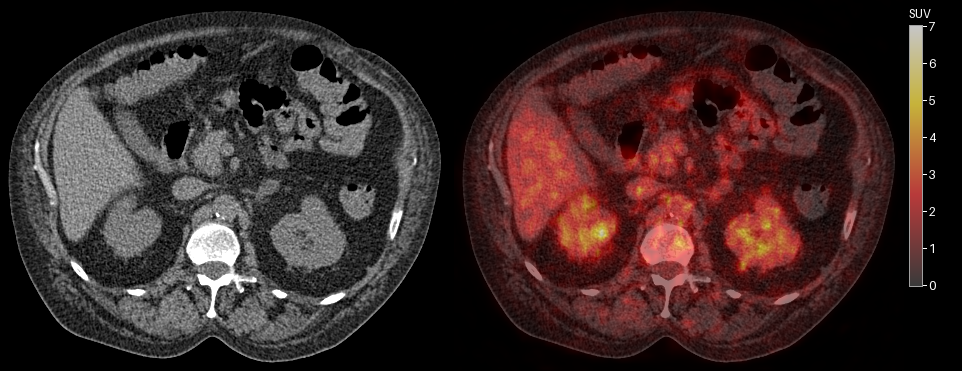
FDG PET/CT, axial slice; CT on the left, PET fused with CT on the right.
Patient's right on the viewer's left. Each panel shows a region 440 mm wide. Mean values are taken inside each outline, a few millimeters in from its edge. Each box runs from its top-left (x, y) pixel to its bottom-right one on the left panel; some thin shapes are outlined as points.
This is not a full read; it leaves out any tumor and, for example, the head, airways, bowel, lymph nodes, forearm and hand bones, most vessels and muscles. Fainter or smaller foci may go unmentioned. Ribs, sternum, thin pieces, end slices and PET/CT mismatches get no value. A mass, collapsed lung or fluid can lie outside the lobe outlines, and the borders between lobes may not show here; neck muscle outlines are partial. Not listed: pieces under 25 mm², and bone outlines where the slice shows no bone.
Abdominal level.
Outlined structures:
- Left adrenal: (250, 179) to (277, 200)
- Gallbladder: (116, 110) to (148, 152); mean SUV 1.1
- Left kidney: (270, 196) to (345, 267); mean SUV 3.1
- Right kidney: (102, 196) to (160, 255); mean SUV 3.4
- Liver: (52, 88) to (138, 240); mean SUV 2.2
- Pancreas: (190, 130) to (225, 174); mean SUV 2.3
- Stomach with its contents: (213, 104) to (222, 109)
- Aorta: (212, 195) to (238, 218); mean SUV 2.6
- IVC: (172, 176) to (203, 198); mean SUV 2.6
- Left paraspinal muscles: (219, 288) to (300, 337); mean SUV 0.9
- Right paraspinal muscles: (122, 287) to (206, 334); mean SUV 1.1
- Left psoas muscle: (247, 248) to (254, 264)
- Right psoas muscle: (178, 251) to (183, 261)
- Vertebra: (187, 225) to (238, 263) and outline (224, 275) (255, 280) (239, 280) (237, 283) (243, 288) (240, 292) (232, 277) (228, 283) (221, 284) (214, 296) (214, 315) (209, 317) (207, 313) (212, 303) (212, 288) (208, 284) (201, 284) (199, 276) (217, 281); mean SUV 2.9
- Right ribs: (70, 261) to (86, 278) and (127, 290) to (143, 294)
- Left ribs: (390, 211) to (402, 237) and (273, 290) to (286, 297) and (321, 292) to (345, 303)
On PET there is increased uptake at (284, 229) to (298, 243), (303, 242) to (314, 254) and (309, 221) to (315, 228), in or next to the left kidney (highest among them: SUV up to 5.1 here). On PET there is increased uptake at (126, 231) to (129, 240), (130, 198) to (134, 208) and (136, 223) to (153, 239), in or next to the right kidney (highest among them: SUV up to 6.5 here).